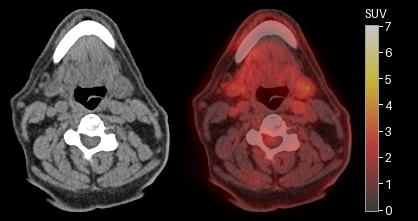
[18F]FDG PET/CT, axial view; CT on the left, PET fused with CT on the right.
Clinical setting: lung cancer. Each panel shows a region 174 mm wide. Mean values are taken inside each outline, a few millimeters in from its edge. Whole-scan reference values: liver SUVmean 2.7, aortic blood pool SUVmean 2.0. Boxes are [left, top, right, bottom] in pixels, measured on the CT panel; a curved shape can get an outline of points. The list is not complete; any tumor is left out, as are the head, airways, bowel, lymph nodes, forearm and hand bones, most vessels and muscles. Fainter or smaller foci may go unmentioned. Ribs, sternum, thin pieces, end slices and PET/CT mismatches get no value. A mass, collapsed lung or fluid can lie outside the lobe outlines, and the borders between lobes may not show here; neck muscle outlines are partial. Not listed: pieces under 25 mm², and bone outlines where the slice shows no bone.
Level of the middle cervical spine.
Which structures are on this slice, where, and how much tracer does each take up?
Cervical vertebrae (parts of two levels): [81, 115, 101, 126] and outline 81,122 87,132 95,132 101,122 104,134 114,135 115,148 99,149 89,158 85,157 83,149 65,141 65,132 72,130 77,133 78,140 87,150 97,147 102,138 98,134 78,131.